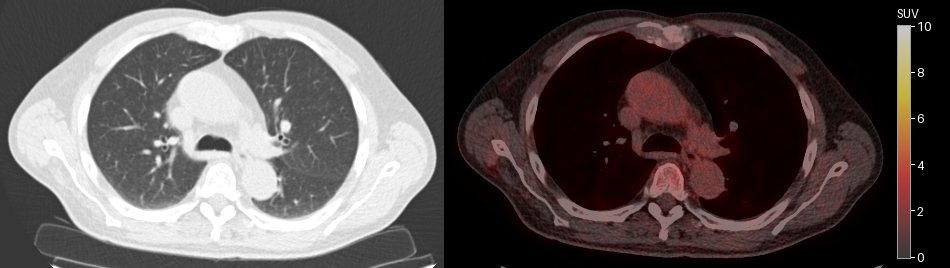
[18F]FDG PET/CT, axial slice (lung window); CT on the left, PET fused with CT on the right.
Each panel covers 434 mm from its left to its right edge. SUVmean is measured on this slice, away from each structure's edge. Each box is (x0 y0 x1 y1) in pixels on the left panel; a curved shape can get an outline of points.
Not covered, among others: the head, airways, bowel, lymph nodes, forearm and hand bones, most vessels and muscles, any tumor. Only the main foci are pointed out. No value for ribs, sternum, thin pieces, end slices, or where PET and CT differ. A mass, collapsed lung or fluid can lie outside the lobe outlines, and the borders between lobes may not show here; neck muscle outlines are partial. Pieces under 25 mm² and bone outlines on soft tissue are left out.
The slice passes through the chest.
Left lower lobe (251 162 344 218): SUVmean about 0.5. Left upper lobe, (224 36 358 178), SUVmean about 0.4. Right upper lobe (87 33 220 208): SUVmean about 0.5. Aorta (181 72 238 121) and (242 159 275 198): SUVmean about 1.6. Pulmonary artery: (244 132 269 152). Left deep back muscles, (222 219 260 240), SUVmean about 0.7. Right deep back muscles, (175 215 210 238), SUVmean about 0.7. The left scapula is at outline 390,162 397,162 398,168 391,175 382,177 364,201 342,218 330,232 325,233 335,219 347,212 371,190 383,167. The right scapula is at outline 46,140 53,140 58,145 68,165 73,169 79,185 119,222 118,225 107,223 100,205 80,189 65,163 47,151 44,144. The sternum is at (203 26 237 47). Vertebrae (parts of three levels) (202 164 235 200) and (202 202 210 209) and (222 206 232 212) and (201 207 234 232) and (211 229 219 240): SUVmean about 1.8. Right ribs at (110 36 147 66) and (78 96 89 134) and (82 153 97 183) and outline 198,189 197,201 175,220 131,217 119,211 111,201 117,199 142,212 165,212 193,202. Left ribs: (288 33 321 55) and (352 90 366 121) and (355 141 367 177) and outline 238,199 246,208 285,222 304,221 333,202 338,201 338,205 312,228 279,229 256,224 237,205.